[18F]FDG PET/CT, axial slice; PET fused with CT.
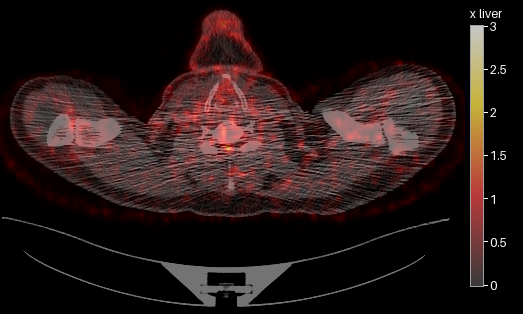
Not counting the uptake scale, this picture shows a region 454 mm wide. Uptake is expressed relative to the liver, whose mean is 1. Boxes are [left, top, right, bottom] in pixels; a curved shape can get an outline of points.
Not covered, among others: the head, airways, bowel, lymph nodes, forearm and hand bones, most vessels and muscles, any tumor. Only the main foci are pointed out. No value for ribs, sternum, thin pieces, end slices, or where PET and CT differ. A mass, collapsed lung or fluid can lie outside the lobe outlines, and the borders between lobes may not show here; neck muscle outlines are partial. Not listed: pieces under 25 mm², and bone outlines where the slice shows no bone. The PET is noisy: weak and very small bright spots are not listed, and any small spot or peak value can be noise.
Level of the lower cervical spine.
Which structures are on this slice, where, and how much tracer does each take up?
Left paraspinal muscles (part) [236, 156, 266, 186]: about 0.3 x liver. Right paraspinal muscles (part), [191, 158, 221, 185], about 0.2 x liver. The left clavicle is at [322, 109, 384, 144], about 0.4 x liver. Right clavicle [74, 118, 121, 146]: about 0.5 x liver. Left humerus at [400, 97, 416, 111]. The left scapula is at [382, 113, 417, 154], about 0.3 x liver. Right scapula, [47, 114, 74, 147], about 0.3 x liver. The cervical vertebrae (parts of two levels) are at [201, 121, 252, 141] and [241, 141, 261, 148] and [201, 144, 210, 148] and [202, 147, 218, 152] and [241, 149, 249, 151], about 0.8 x liver.